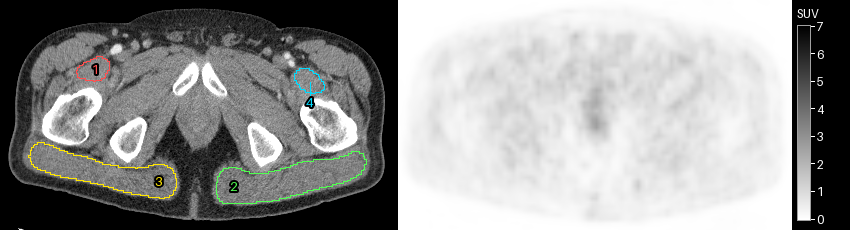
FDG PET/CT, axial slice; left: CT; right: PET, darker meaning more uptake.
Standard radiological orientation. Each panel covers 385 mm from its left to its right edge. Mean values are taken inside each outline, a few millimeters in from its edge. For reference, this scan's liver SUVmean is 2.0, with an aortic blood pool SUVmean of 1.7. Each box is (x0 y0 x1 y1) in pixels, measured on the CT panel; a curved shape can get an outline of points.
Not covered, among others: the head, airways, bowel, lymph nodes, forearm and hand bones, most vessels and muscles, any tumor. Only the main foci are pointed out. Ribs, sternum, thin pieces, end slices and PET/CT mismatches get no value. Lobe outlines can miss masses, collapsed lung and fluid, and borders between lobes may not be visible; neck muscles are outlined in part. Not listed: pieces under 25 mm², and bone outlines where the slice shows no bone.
Pelvic level.
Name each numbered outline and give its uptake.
1: right iliopsoas, SUVmean 1.0
2: left gluteus maximus, SUVmean 0.6
3: right gluteus maximus, SUVmean 0.5
4: left iliopsoas, SUVmean 1.0
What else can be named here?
Left ischium: (248 122 281 166); SUVmean 0.9
Left pubic bone: (202 62 227 101); SUVmean 1.3
Right ischium: (110 118 146 161); SUVmean 1.0
Right pubic bone: (173 62 198 95); SUVmean 1.1
Left femur: (300 98 357 151); SUVmean 0.4
Right femur: (42 87 102 144); SUVmean 0.5